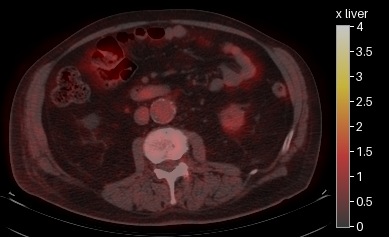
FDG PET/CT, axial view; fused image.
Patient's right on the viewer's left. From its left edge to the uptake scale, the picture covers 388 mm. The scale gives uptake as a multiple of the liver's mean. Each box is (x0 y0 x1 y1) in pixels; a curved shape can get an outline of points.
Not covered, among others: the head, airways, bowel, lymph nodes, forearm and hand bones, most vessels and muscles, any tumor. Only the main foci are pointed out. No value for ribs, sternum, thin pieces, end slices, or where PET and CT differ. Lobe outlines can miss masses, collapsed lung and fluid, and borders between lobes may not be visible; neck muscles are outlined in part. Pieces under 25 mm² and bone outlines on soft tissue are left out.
Abdomen.
Anatomy and uptake:
Left kidney: (220 104 244 129); mean uptake 0.8 times the liver's
Right kidney: (83 113 98 127)
Aorta: (150 98 174 122); mean uptake 0.8 times the liver's
Inferior vena cava: (134 107 149 124); mean uptake 0.8 times the liver's
Left deep back muscles: (177 171 238 208); mean uptake 0.3 times the liver's
Right deep back muscles: (106 182 168 209); mean uptake 0.3 times the liver's
Left psoas: (189 134 203 161)
Right psoas: (133 141 144 171)
Vertebra: (144 128 184 163) and outline 181,164 185,166 182,168 185,173 177,176 173,181 172,193 175,201 171,203 172,197 168,181 165,177 158,177 155,170 170,173; mean uptake 0.6 times the liver's
Left ribs: (282 131 292 152) and (248 170 256 175)